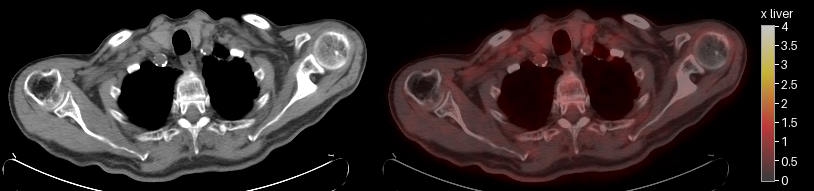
PET/CT with FDG, axial slice; CT on the left, PET fused with CT on the right.
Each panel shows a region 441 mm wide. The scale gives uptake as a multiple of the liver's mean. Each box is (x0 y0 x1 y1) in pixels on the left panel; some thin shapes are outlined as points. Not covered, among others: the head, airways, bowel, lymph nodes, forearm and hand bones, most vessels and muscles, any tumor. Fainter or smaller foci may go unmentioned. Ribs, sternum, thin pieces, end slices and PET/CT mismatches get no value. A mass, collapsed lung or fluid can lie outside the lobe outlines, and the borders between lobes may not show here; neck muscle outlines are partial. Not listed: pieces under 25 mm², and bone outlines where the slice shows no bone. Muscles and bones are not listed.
Lower neck and top of the chest.
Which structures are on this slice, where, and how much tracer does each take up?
Outlined structures:
- Lower lobe of the left lung: (210 94 251 119); about 0.2 x liver
- Upper lobe of the left lung: (203 46 257 98); about 0.2 x liver
- Upper lobe of the right lung: (119 62 178 128); about 0.3 x liver
- Left lobe of the thyroid: (180 22 199 46)
- Right lobe of the thyroid: (153 28 176 48); about 0.7 x liver